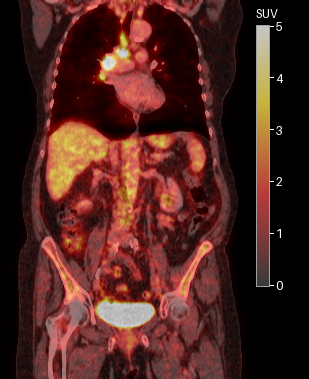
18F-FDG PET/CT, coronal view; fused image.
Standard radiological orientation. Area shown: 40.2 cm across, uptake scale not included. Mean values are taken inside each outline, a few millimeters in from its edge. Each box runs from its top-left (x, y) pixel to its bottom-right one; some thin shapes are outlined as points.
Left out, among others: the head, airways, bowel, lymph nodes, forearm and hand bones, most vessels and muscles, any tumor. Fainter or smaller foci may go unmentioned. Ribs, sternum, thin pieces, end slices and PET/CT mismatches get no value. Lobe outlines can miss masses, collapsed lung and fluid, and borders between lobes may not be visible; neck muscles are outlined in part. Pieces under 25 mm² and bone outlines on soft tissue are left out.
The plane lies in the middle of the trunk.
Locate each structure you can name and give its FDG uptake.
[{"structure": "left adrenal gland", "location": "(145, 152) to (156, 164)"}, {"structure": "right adrenal gland", "location": "(103, 156) to (107, 160)"}, {"structure": "urinary bladder", "location": "(97, 302) to (153, 325)", "uptake": "peak over SUV 5, where the scale ends"}, {"structure": "left kidney", "location": "(159, 176) to (182, 211)"}, {"structure": "right kidney", "location": "(77, 199) to (91, 207)"}, {"structure": "liver", "location": "(46, 122) to (107, 200)", "uptake": "SUVmean about 2.9"}, {"structure": "left lower lobe", "location": "(138, 90) to (208, 138)", "uptake": "SUVmean about 0.3, well below the liver"}, {"structure": "right lower lobe", "location": "(49, 86) to (134, 138)", "uptake": "SUVmean about 0.6, well below the liver"}, {"structure": "right middle lobe", "location": "(55, 69) to (107, 89)", "uptake": "SUVmean about 0.6, well below the liver"}, {"structure": "left upper lobe", "location": "(143, 6) to (201, 95)", "uptake": "SUVmean about 0.5, well below the liver"}, {"structure": "right upper lobe", "location": "(58, 6) to (120, 72)", "uptake": "SUVmean about 0.5, well below the liver"}, {"structure": "pancreas", "location": "(155, 158) to (162, 160)"}, {"structure": "spleen", "location": "(174, 131) to (205, 170)", "uptake": "SUVmean about 2.1, below the liver"}, {"structure": "stomach", "location": "(146, 133) to (170, 147)", "uptake": "SUVmean about 2.9, similar to the liver"}, {"structure": "myocardium", "location": "(148, 90) to (166, 110)", "uptake": "SUVmean about 1.6, below the liver"}, {"structure": "left atrium", "location": "(115, 73) to (153, 104)", "uptake": "SUVmean about 1.6, below the liver"}, {"structure": "aorta", "location": "(125, 139) to (139, 204) and (131, 23) to (149, 38)", "uptake": "SUVmean about 2.1, below the liver"}, {"structure": "left common iliac artery", "location": "(129, 233) to (139, 250)"}, {"structure": "left iliac artery", "location": "(155, 274) to (158, 282)"}, {"structure": "right iliac artery", "location": "(108, 242) to (118, 256) and (96, 268) to (100, 279)"}, {"structure": "left common iliac vein", "location": "(119, 235) to (128, 247)"}, {"structure": "left external iliac vein", "location": "(154, 283) to (160, 294)"}, {"structure": "right common iliac vein", "location": "(108, 231) to (117, 243)"}, {"structure": "right iliac vein", "location": "(93, 280) to (98, 290)"}, {"structure": "inferior vena cava", "location": "(110, 143) to (117, 168) and (112, 218) to (117, 226)"}, {"structure": "portal and splenic vein", "location": "(150, 152) to (172, 157)"}, {"structure": "pulmonary artery", "location": "(106, 56) to (133, 72) and (135, 51) to (146, 61)", "uptake": "SUVmean about 2.0 away from the focus, below the liver"}, {"structure": "left gluteus medius", "location": "(206, 255) to (216, 292)", "uptake": "SUVmean about 0.8"}, {"structure": "right gluteus medius", "location": "(35, 250) to (50, 314)", "uptake": "SUVmean about 0.9"}, {"structure": "left gluteus minimus", "location": "(194, 261) to (206, 299)", "uptake": "SUVmean about 0.8"}, {"structure": "right gluteus minimus", "location": "(48, 261) to (62, 310)", "uptake": "SUVmean about 0.7"}, {"structure": "left iliopsoas", "location": "(150, 244) to (199, 290) and (183, 310) to (196, 342)", "uptake": "SUVmean about 1.0"}, {"structure": "right iliopsoas", "location": "outline (100, 227) (103, 229) (103, 237) (99, 260) (88, 281) (88, 286) (84, 290) (63, 265) (59, 251) (68, 261) (73, 261) (77, 265) (83, 266) (88, 240) (94, 229) (99, 229)", "uptake": "SUVmean about 0.9"}, {"structure": "left ilium and acetabulum", "location": "outline (203, 240) (208, 240) (212, 247) (202, 254) (196, 263) (194, 273) (188, 283) (187, 295) (184, 299) (175, 301) (168, 308) (166, 316) (162, 318) (158, 312) (162, 296) (165, 293) (175, 291) (179, 286) (186, 270) (194, 262) (197, 250) (202, 245)", "uptake": "SUVmean about 2.0"}, {"structure": "left inferior pubic (ischiopubic) ramus", "location": "(141, 334) to (148, 346)"}, {"structure": "right ilium and acetabulum", "location": "outline (45, 236) (50, 236) (62, 265) (78, 283) (78, 286) (89, 296) (95, 324) (92, 324) (91, 315) (89, 314) (88, 316) (86, 311) (78, 305) (66, 305) (65, 287) (63, 286) (60, 272) (49, 253) (41, 247) (41, 242)", "uptake": "SUVmean about 1.9"}, {"structure": "right inferior pubic (ischiopubic) ramus", "location": "(108, 338) to (114, 350)"}, {"structure": "left femur", "location": "(171, 300) to (188, 320)", "uptake": "SUVmean about 0.6"}, {"structure": "right femur", "location": "(46, 304) to (87, 378)", "uptake": "SUVmean about 1.0"}, {"structure": "right humerus", "location": "(45, 0) to (58, 3)"}, {"structure": "right ribs", "location": "(87, 6) to (96, 10) and (72, 17) to (78, 22) and (65, 32) to (66, 37) and (60, 45) to (62, 50) and (56, 58) to (59, 63) and (53, 69) to (57, 76) and (52, 83) to (55, 89) and (49, 99) to (52, 108) and (47, 120) to (50, 125) and (40, 150) to (43, 157)"}, {"structure": "left ribs", "location": "(164, 6) to (174, 10) and (183, 19) to (189, 25) and (194, 36) to (196, 40) and (197, 49) to (199, 53) and (197, 64) to (199, 70) and (199, 79) to (201, 85) and (202, 94) to (205, 100) and (205, 111) to (208, 117) and (208, 128) to (211, 136) and (213, 158) to (215, 164)"}]
Focal uptake at the edge of the pulmonary artery, at (102, 56) to (114, 68): peak over SUV 5, where the scale ends. A focus of increased uptake lies in the chest, near the midline, next to the pulmonary artery, at (116, 34) to (127, 57); peak over SUV 5, where the scale ends. There is a focus of increased uptake in the chest, right of the midline, next to the right middle lobe (peak SUV 4.2 in this picture), at (100, 75) to (103, 78).